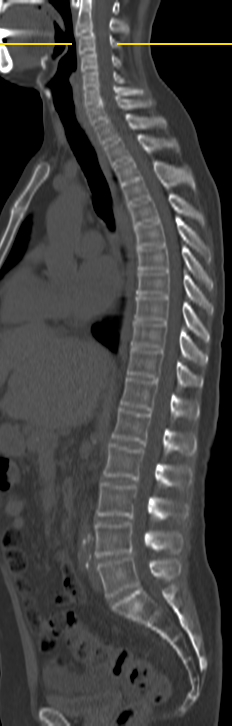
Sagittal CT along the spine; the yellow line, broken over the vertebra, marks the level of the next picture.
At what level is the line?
The line crosses the C3 vertebral body.
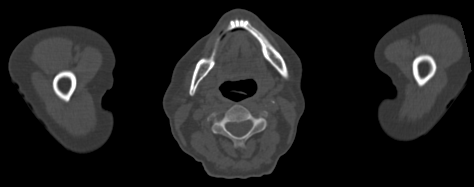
CT, axial slice, bone window.
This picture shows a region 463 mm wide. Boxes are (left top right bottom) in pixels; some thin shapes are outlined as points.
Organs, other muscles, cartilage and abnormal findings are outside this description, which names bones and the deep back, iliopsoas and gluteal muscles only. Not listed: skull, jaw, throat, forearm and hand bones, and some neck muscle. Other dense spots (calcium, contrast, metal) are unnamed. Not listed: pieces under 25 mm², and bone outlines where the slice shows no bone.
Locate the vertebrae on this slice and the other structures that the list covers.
Structures:
C3 vertebra: (208 104 267 146)
Left humerus: (412 53 436 86)
Right humerus: (53 70 76 102)